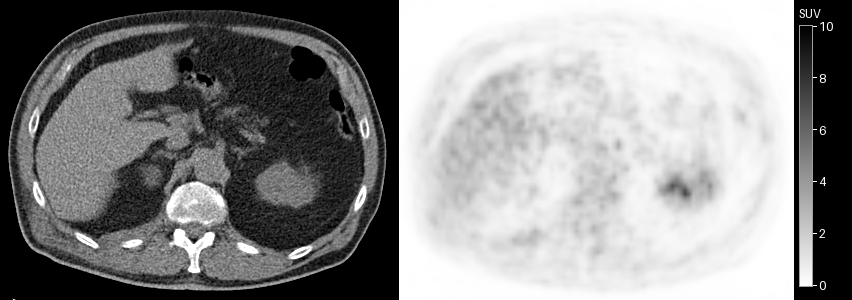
FDG PET/CT, axial view; left: CT; right: PET, darker meaning more uptake.
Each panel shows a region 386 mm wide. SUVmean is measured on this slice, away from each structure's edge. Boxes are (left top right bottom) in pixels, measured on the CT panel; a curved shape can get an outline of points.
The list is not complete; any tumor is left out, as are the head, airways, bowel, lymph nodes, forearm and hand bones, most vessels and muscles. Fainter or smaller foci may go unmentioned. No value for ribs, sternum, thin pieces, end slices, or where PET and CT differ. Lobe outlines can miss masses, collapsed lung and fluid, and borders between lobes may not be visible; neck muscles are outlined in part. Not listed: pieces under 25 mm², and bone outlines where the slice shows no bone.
Abdominal level.
Left adrenal at (232 146 254 159). Right adrenal: (157 149 174 159). Left kidney (255 161 315 207): mean SUV 3.4. Liver (35 43 188 221): mean SUV 2.1. Pancreas, (220 105 267 133), mean SUV 0.6. The stomach with its contents is at (205 77 219 93). The aorta is at (194 148 227 180), mean SUV 1.7. IVC (166 132 188 148): mean SUV 1.9. Portal or splenic vein at (169 112 190 124) and (242 131 264 142). Left paraspinal muscles (202 245 279 276): mean SUV 1.1. The right paraspinal muscles are at (109 242 185 271), mean SUV 1.0. Vertebrae (parts of two levels), (166 181 224 216) and (179 217 188 222) and (169 229 184 245) and (205 232 214 245) and (179 237 207 271), mean SUV 2.0. Right ribs at (29 109 37 131) and (34 181 44 205) and (75 232 97 247) and (122 240 142 247). Left ribs: (360 117 368 136) and (356 185 365 210) and (236 243 258 253) and (289 245 311 257).
On PET there is increased uptake at (265 177 292 199), in or next to the left kidney (SUV up to 7.0 here).